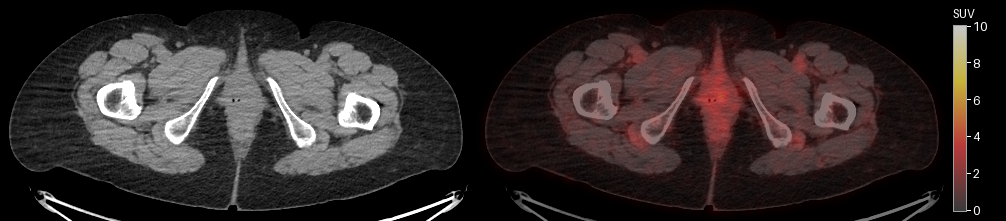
PET/CT with FDG, axial slice; left: CT; right: fused PET/CT.
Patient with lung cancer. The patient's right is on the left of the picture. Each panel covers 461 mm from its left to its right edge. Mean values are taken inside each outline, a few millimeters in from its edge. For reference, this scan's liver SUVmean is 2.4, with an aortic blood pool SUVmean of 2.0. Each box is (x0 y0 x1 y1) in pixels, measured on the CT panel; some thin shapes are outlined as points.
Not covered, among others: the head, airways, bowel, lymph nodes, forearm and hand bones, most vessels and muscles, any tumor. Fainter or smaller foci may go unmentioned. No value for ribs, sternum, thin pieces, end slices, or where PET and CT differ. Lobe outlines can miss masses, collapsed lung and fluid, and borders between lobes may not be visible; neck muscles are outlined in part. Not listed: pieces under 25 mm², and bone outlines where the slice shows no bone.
The slice passes through the pelvis.
| Structure | Location | Uptake |
|---|---|---|
| left gluteus maximus | (277 130 395 175) | SUVmean about 0.7 |
| right gluteus maximus | (89 120 202 172) | SUVmean about 0.6 |
| right iliopsoas | (133 75 141 84) | - |
| left inferior pubic (ischiopubic) ramus and ischium | outline 267,78 277,84 292,112 313,128 315,139 311,144 301,147 293,139 | SUVmean about 1.1 |
| right inferior pubic (ischiopubic) ramus and ischium | outline 215,77 217,79 186,136 177,144 170,141 164,130 166,123 189,111 | SUVmean about 0.9 |
| left femur | (339 92 379 129) | SUVmean about 0.8 |
| right femur | (97 80 140 118) | SUVmean about 0.7 |